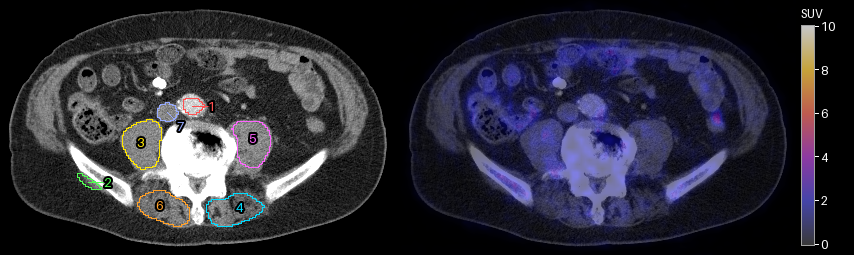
PET/CT with FDG, axial view; left: CT; right: fused PET/CT.
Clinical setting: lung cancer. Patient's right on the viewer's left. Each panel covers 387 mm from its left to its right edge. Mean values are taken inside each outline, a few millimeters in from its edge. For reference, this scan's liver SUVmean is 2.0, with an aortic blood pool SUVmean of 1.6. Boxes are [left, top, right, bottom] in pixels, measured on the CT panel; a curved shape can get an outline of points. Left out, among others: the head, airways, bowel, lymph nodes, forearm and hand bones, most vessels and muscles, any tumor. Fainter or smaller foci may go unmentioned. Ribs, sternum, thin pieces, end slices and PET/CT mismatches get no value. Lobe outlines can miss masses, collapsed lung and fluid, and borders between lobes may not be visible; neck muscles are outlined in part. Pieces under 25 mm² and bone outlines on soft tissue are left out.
Lower abdomen, at the iliac crests.
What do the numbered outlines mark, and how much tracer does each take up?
1: aorta
2: right gluteus medius
3: right psoas muscle, mean SUV 1.5
4: left paraspinal muscles, mean SUV 0.8
5: left psoas muscle, mean SUV 0.9
6: right paraspinal muscles, mean SUV 0.8
7: IVC, mean SUV 1.2, below the liver
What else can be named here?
Left iliac bone: outline 322,148 326,148 326,158 312,174 275,200 266,198 266,185 289,175; mean SUV 1.7
Right iliac bone: outline 69,142 97,167 129,185 132,204 117,200 83,172 69,154; mean SUV 1.9
Vertebrae (parts of two levels): [143, 127, 225, 195] and [223, 135, 236, 160] and outline 185,182 194,195 201,195 208,182 215,185 221,193 221,197 206,195 199,201 204,212 199,223 191,215 193,199 176,194; mean SUV 1.5